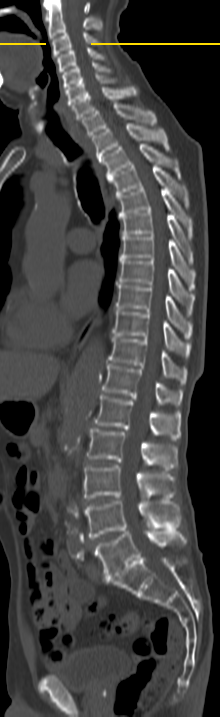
Sagittal CT along the spine; the yellow line, broken over the vertebra, marks the level of the next picture.
Level: C3.
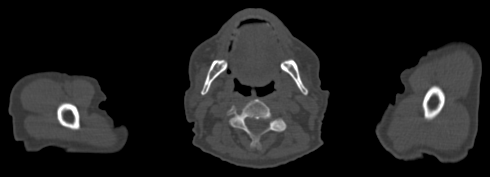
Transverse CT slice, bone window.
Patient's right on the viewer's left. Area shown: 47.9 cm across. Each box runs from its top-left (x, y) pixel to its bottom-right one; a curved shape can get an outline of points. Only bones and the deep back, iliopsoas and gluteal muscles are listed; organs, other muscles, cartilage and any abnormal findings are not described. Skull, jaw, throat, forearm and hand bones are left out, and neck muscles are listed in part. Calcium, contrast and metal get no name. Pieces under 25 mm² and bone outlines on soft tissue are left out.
C3 vertebra at outline (254, 99) (264, 102) (270, 115) (265, 118) (245, 117) (249, 132) (259, 135) (271, 122) (285, 127) (282, 131) (269, 129) (263, 132) (259, 136) (260, 148) (251, 146) (251, 136) (244, 129) (229, 123) (229, 119) (234, 117) (228, 114) (232, 106) (239, 115). The part of C4 is at (272, 118) to (285, 126). Left humerus: (422, 86) to (444, 121). Right humerus: (57, 103) to (80, 130).